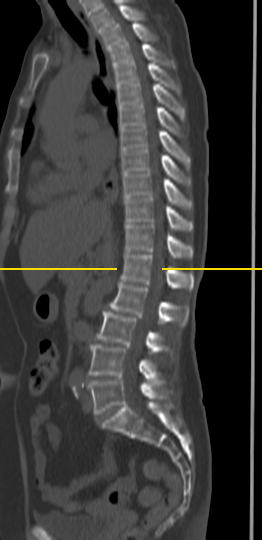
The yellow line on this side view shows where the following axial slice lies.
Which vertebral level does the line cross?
Level: L1.
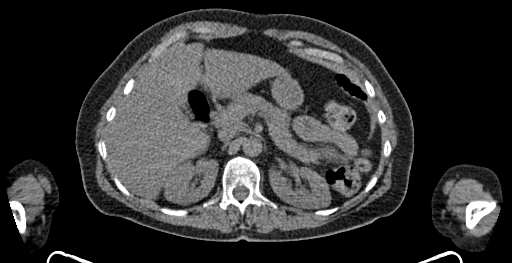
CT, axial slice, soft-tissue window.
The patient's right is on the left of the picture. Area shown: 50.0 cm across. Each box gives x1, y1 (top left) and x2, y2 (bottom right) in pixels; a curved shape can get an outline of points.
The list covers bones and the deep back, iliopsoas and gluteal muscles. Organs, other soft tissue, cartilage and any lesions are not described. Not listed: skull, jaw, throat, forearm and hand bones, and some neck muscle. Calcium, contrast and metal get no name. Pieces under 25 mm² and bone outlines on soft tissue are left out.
L1 vertebra: x1=220 y1=157 x2=273 y2=213. The left 8th rib is at x1=366 y1=81 x2=373 y2=94. The left 9th rib is at x1=378 y1=111 x2=384 y2=120. Left 10th rib at x1=385 y1=141 x2=390 y2=154. Left 11th rib: x1=366 y1=178 x2=376 y2=190. Left 12th rib at x1=317 y1=208 x2=337 y2=214. The right 8th rib is at x1=124 y1=80 x2=133 y2=93. Right 9th rib at x1=107 y1=108 x2=114 y2=119. Right 10th rib at x1=98 y1=141 x2=105 y2=157. Right 11th rib: x1=115 y1=178 x2=126 y2=193. Right 12th rib: x1=161 y1=209 x2=185 y2=215. Left humerus at x1=466 y1=201 x2=495 y2=228. The right humerus is at x1=10 y1=201 x2=25 y2=232. Left deep back muscles at x1=248 y1=208 x2=310 y2=231. The right deep back muscles are at x1=188 y1=208 x2=237 y2=230.